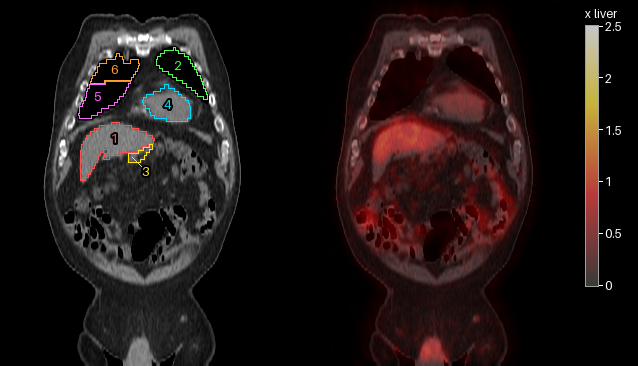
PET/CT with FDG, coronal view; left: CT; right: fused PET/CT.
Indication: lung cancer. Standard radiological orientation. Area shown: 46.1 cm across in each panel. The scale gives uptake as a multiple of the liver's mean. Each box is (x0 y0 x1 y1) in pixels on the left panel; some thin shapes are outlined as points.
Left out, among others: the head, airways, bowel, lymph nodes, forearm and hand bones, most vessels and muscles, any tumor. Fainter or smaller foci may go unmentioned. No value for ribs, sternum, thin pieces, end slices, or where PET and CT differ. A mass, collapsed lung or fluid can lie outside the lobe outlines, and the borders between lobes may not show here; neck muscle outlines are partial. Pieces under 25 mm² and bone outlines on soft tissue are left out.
The plane lies in the front part of the trunk.
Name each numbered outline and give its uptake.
1: liver, mean uptake on this slice 0.8 times the whole liver's mean
2: left upper lobe, mean uptake 0.1 times the liver's
3: stomach
4: right ventricle, mean uptake 0.4 times the liver's
5: right middle lobe, mean uptake 0.1 times the liver's
6: right upper lobe, mean uptake 0.2 times the liver's
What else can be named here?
Sternum: (134 34 151 55)
Right ribs: (89 66 95 74) and (81 81 87 90) and (76 97 81 105) and (66 116 74 127)
Left ribs: (181 47 189 52) and (195 63 201 71) and (203 81 208 87) and (209 94 214 105) and (215 119 223 130)